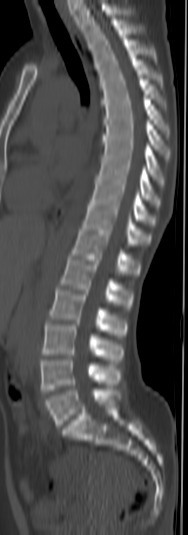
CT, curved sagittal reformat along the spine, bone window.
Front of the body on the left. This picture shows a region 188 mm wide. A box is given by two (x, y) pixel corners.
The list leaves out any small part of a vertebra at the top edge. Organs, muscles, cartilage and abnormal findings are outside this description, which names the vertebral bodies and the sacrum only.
[{"structure": "C7", "location": "(68, 0)-(81, 9) (only partly shown)"}, {"structure": "T1", "location": "(75, 10)-(93, 25)"}, {"structure": "T2", "location": "(85, 25)-(101, 44)"}, {"structure": "T3", "location": "(92, 45)-(113, 61)"}, {"structure": "T4", "location": "(98, 63)-(120, 79)"}, {"structure": "T5", "location": "(101, 80)-(127, 99)"}, {"structure": "T6", "location": "(106, 100)-(131, 119)"}, {"structure": "T7", "location": "(106, 120)-(132, 139)"}, {"structure": "T8", "location": "(105, 140)-(132, 159)"}, {"structure": "T9", "location": "(98, 160)-(128, 184)"}, {"structure": "T10", "location": "(90, 185)-(122, 209)"}, {"structure": "T11", "location": "(82, 210)-(114, 234)"}, {"structure": "T12", "location": "(72, 235)-(107, 259)"}, {"structure": "L1", "location": "(61, 260)-(95, 289)"}, {"structure": "L2", "location": "(52, 290)-(85, 319)"}, {"structure": "L3", "location": "(43, 325)-(75, 354)"}, {"structure": "L4", "location": "(41, 360)-(74, 389)"}, {"structure": "L5", "location": "(46, 390)-(80, 424)"}, {"structure": "sacrum and coccyx", "location": "(62, 405)-(162, 514)"}]